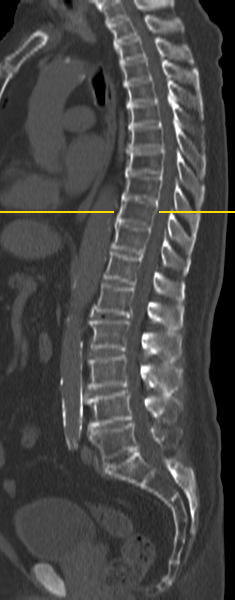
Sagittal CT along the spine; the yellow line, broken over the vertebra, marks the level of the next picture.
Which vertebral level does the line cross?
The line crosses the T10 vertebral body.
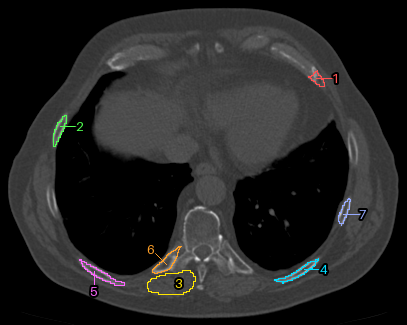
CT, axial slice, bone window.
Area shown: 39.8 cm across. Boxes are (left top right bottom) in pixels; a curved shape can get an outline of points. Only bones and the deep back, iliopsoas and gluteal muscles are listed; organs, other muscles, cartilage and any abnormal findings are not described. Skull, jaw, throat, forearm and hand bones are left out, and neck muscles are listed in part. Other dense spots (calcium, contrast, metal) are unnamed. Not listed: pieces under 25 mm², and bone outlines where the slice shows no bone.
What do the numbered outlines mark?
1: left rib 6
2: right rib 7
3: right paraspinal muscles
4: left rib 9
5: right rib 9
6: right rib 10
7: left rib 8
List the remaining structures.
Part of T9: (198 264 206 281)
T10: (171 205 232 274)
Left rib 7: (348 132 357 166)
Left rib 10: outline 224,243 251,268 251,273 236,270 222,250
Right rib 8: (47 189 56 217)
Left paraspinal muscles: (207 270 257 295)